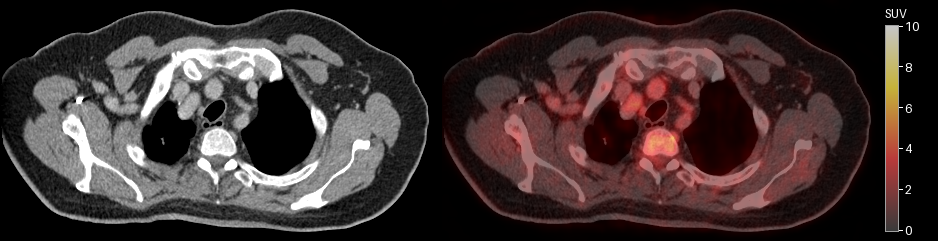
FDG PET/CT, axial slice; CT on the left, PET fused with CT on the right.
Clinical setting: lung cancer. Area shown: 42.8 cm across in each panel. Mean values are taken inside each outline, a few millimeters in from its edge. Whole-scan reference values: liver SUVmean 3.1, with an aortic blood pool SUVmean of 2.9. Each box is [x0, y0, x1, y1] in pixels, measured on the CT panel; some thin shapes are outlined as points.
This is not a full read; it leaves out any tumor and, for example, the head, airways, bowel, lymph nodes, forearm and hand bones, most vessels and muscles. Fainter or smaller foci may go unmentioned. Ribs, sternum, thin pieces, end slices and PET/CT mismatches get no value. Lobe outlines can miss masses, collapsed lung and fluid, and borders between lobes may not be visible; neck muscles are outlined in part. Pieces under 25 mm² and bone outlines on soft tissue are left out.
The slice passes through the thoracic inlet.
The left upper lobe is at [243, 81, 313, 173], SUVmean 0.7, well below the liver. The right upper lobe is at [143, 104, 194, 163], SUVmean 0.9, well below the liver. The left deep back muscles are at [221, 176, 251, 200], SUVmean 1.1. Right deep back muscles [177, 171, 211, 197]: SUVmean 1.1. Left clavicle at [239, 65, 253, 78]. Right clavicle [182, 59, 200, 79]: SUVmean 1.9. The left scapula is at outline 356,140 366,140 369,145 356,150 350,165 324,188 321,196 325,203 293,208 292,203 322,187 348,164, SUVmean 1.3. Right scapula, outline 70,114 81,122 93,154 133,182 140,192 140,200 136,191 118,173 103,166 92,167 88,191 77,187 84,175 79,147 62,129 62,122, SUVmean 1.8. The sternum is at [188, 47, 251, 67]. Vertebrae (parts of two levels), [201, 128, 236, 155] and [200, 159, 208, 164] and [226, 159, 236, 167] and [198, 161, 219, 184] and [235, 171, 251, 184], SUVmean 4.2 outside the focus. Right ribs: outline 169,64 173,64 173,69 168,89 143,117 141,111 149,100 158,73 and [127, 147, 143, 164]. Left ribs at [263, 50, 282, 81] and [312, 108, 325, 133] and outline 239,162 269,176 287,176 317,163 300,180 277,186 254,180.
There is a focus of increased uptake at the edge of the spine (peak SUV 5.6 in this picture), at [227, 135, 233, 141]. At the edge of a vertebra, degenerative change or muscle can take up FDG; infection, inflammation or a tumor can look the same.